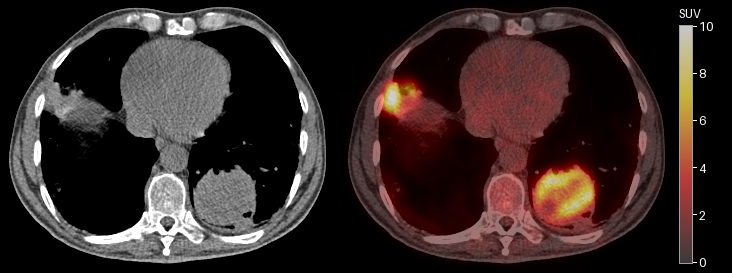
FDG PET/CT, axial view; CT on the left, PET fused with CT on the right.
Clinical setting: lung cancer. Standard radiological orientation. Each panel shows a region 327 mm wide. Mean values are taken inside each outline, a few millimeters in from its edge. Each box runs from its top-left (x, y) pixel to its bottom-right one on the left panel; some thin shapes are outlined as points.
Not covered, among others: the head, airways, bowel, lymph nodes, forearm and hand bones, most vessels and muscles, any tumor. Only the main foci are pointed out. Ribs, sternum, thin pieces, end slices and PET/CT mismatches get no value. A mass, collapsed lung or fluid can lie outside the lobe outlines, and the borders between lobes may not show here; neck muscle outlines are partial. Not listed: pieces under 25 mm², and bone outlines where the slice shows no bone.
The slice passes through the chest.
Structures:
- Liver: (59, 95) to (84, 116)
- Left lower lobe: (188, 125) to (298, 203); SUVmean 0.6
- Right lower lobe: (40, 113) to (158, 234); SUVmean 0.7
- Right middle lobe: (55, 29) to (147, 109) and (40, 115) to (42, 136); SUVmean 0.3
- Left upper lobe: (263, 105) to (301, 145)
- Myocardium: outline (203, 47) (221, 50) (230, 58) (233, 85) (221, 116) (198, 136) (188, 137) (185, 133) (204, 123) (219, 103) (226, 83) (225, 63) (219, 57) (205, 54) (193, 64) (171, 95) (164, 116) (160, 100) (172, 75); SUVmean 1.3
- Left atrium: (163, 120) to (185, 136)
- Right atrium: (120, 69) to (159, 128); SUVmean 1.8
- Left ventricle: (165, 55) to (225, 132); SUVmean 1.6
- Right ventricle: (132, 40) to (202, 100); SUVmean 1.4
- Aorta: (160, 144) to (187, 171); SUVmean 1.7
- Inferior vena cava: (126, 118) to (153, 137)
- Left deep back muscles: (172, 238) to (213, 254); SUVmean 1.2
- Right deep back muscles: (128, 238) to (161, 254); SUVmean 1.2
- Sternum: (165, 19) to (192, 34)
- Vertebrae (parts of two levels): (143, 173) to (201, 242) and (162, 237) to (173, 251); SUVmean 2.3
- Right ribs: (52, 50) to (68, 68) and (35, 95) to (44, 117) and (34, 141) to (39, 165) and (42, 187) to (58, 220) and outline (145, 212) (149, 222) (130, 239) (108, 243) (86, 239) (129, 230) (140, 221)
- Left ribs: (273, 44) to (290, 66) and (299, 93) to (307, 112) and (300, 132) to (305, 154) and (286, 175) to (299, 206) and (185, 212) to (204, 236) and (216, 230) to (262, 242)
Focal uptake in the chest, right of the midline, next to the liver and the right middle lobe, at (41, 79) to (78, 114): peak above SUV 10, the top of the scale. An area of increased uptake lies in the chest, left of the midline, next to the left lower lobe, covering (192, 163) to (257, 226); peak SUV 9.2 in this picture.